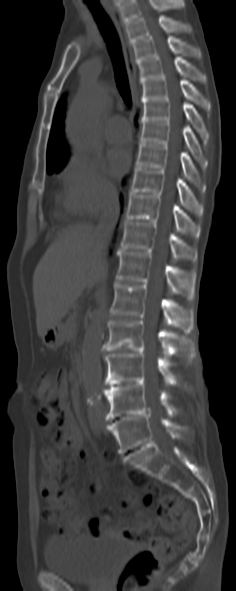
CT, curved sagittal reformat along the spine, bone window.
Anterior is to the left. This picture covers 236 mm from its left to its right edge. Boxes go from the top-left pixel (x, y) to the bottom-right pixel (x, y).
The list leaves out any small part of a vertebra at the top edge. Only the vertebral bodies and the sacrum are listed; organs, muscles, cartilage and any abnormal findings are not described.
[{"structure": "T1", "location": "(121, 3) to (138, 19)"}, {"structure": "T2", "location": "(127, 21) to (147, 39)"}, {"structure": "T3", "location": "(134, 39) to (155, 59)"}, {"structure": "T4", "location": "(139, 60) to (162, 79)"}, {"structure": "T5", "location": "(142, 78) to (167, 98)"}, {"structure": "T6", "location": "(143, 99) to (170, 119)"}, {"structure": "T7", "location": "(142, 120) to (170, 143)"}, {"structure": "T8", "location": "(138, 144) to (167, 167)"}, {"structure": "T9", "location": "(134, 170) to (164, 193)"}, {"structure": "T10", "location": "(128, 195) to (159, 220)"}, {"structure": "T11", "location": "(123, 222) to (156, 248)"}, {"structure": "T12", "location": "(118, 252) to (150, 281)"}, {"structure": "L1", "location": "(112, 285) to (146, 314)"}, {"structure": "L2", "location": "(109, 321) to (142, 347)"}, {"structure": "L3", "location": "(108, 354) to (142, 383)"}, {"structure": "L4", "location": "(108, 384) to (146, 416)"}, {"structure": "L5", "location": "(112, 414) to (151, 449)"}, {"structure": "sacrum and coccyx", "location": "(123, 438) to (216, 581)"}]